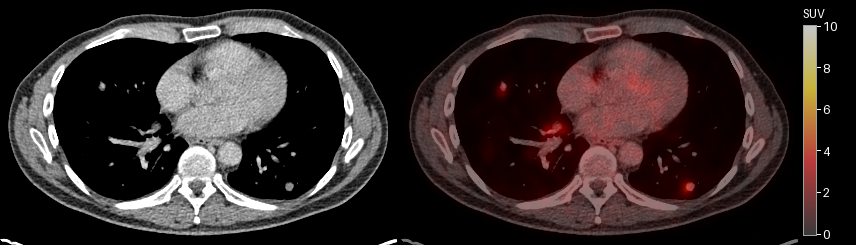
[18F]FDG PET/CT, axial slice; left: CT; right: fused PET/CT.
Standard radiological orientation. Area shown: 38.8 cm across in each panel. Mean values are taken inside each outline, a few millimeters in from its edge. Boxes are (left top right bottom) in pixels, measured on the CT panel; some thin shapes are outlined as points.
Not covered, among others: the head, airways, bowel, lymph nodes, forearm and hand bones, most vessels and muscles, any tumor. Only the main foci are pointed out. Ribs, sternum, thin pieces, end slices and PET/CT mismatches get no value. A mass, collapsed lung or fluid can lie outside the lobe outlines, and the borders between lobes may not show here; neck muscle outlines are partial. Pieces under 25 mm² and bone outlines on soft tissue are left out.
The slice passes through the chest.
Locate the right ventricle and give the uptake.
At (198 42 260 75); SUVmean 1.4.
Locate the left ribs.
At (283 27 300 37) and (329 53 342 77) and (344 95 353 115) and (341 127 351 147) and (309 167 334 195) and outline 217,175 226,186 239,195 276,207 255,208 228,199 214,182.
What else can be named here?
Right atrium: (155 59 194 110); SUVmean 1.5
Left deep back muscles: (201 199 249 223); SUVmean 0.8
Sternum: (183 25 220 41)
Left scapula: (345 139 362 161)
Aorta: (218 142 242 164) and (197 81 219 100); SUVmean 1.7
Left lower lobe: (227 108 343 197); SUVmean 0.5
Right scapula: (30 129 50 161)
Right ribs: (86 31 122 47) and (52 67 63 86) and (44 95 52 115) and (49 127 57 147) and (66 165 88 194) and outline 175,176 179,184 164,201 135,208 117,206 123,202 153,196 164,189
Vertebrae (parts of two levels): (181 147 214 163) and (180 179 191 192) and (203 184 214 192) and (184 193 209 212)
Myocardium: (229 62 290 124); SUVmean 1.5
Right lower lobe: (54 101 172 190); SUVmean 0.5
Left atrium: (178 99 249 135); SUVmean 1.7
Right deep back muscles: (150 199 191 223); SUVmean 0.8
Left ventricle: (223 76 274 117); SUVmean 1.9
Left upper lobe: (235 33 343 121); SUVmean 0.3
Right middle lobe: (53 39 193 112); SUVmean 0.3
Focal uptake in the left lung field, in or next to the left lower lobe, at (282 183 290 192): peak SUV 4.4 in this picture. Focal uptake in the chest, right of the midline, at (145 125 163 133): peak SUV 3.5 in this picture.